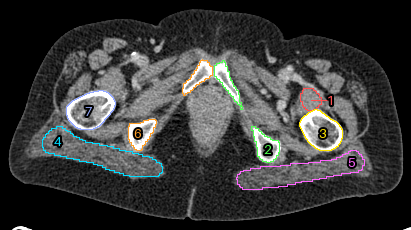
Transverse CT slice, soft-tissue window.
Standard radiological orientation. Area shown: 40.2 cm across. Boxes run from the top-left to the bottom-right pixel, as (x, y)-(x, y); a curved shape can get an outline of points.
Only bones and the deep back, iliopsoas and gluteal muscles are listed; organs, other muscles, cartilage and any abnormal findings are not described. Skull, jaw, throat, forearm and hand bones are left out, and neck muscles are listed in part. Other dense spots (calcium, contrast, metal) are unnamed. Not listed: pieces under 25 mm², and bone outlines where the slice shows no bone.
Pelvis.
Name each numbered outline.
1: left iliopsoas
2: left hip bone
3: left femur
4: right gluteus maximus
5: left gluteus maximus
6: right hip bone
7: right femur
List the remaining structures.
Right iliopsoas: (100, 68)-(122, 92)